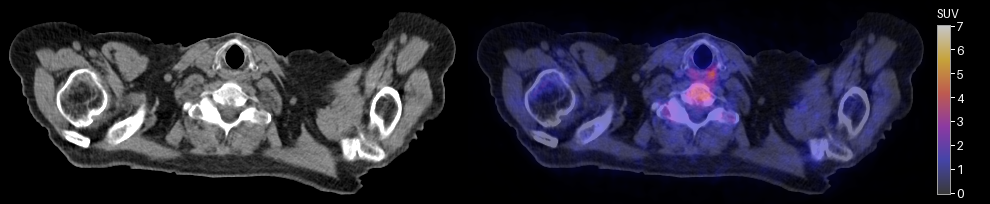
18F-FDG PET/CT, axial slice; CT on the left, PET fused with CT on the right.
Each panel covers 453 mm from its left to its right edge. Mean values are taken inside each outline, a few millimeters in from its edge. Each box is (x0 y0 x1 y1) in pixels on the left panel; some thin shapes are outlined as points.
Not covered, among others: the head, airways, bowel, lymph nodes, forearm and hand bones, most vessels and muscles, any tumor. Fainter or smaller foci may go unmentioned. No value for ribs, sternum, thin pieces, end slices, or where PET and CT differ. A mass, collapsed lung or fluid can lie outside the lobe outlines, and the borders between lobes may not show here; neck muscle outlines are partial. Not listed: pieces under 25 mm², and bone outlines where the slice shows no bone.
Level of the lower cervical spine.
Left deep back muscles (part) (232 124 260 151): SUVmean about 1.0. Right deep back muscles (part), (189 123 217 150), SUVmean about 1.0. The left clavicle is at (340 140 356 158). The right clavicle is at (108 109 144 143), SUVmean about 1.1. Left humerus (370 86 400 139): SUVmean about 0.8. The right humerus is at (57 69 107 127), SUVmean about 0.8. Left scapula, (356 132 383 160), SUVmean about 0.8. Right scapula: (64 131 88 147). Vertebrae (parts of two levels) (211 83 257 105) and outline 202,100 209,103 217,111 218,118 227,125 238,121 225,133 218,122 191,118 188,115 191,106 200,105 and (239 108 270 124): SUVmean about 3.1. Right rib: (184 103 192 109).
There is a focus of increased uptake in the lower neck, left of the midline, in front of the spine (peak SUV 4.1 in this picture), at (239 69 247 79).